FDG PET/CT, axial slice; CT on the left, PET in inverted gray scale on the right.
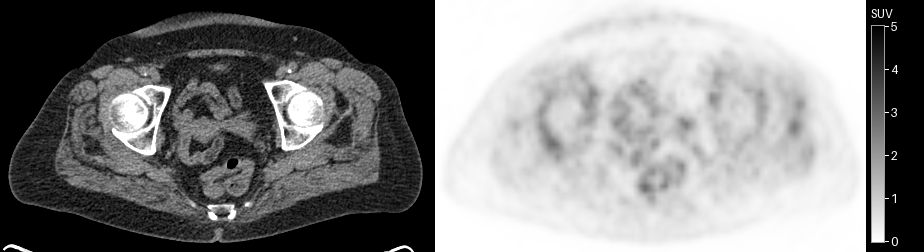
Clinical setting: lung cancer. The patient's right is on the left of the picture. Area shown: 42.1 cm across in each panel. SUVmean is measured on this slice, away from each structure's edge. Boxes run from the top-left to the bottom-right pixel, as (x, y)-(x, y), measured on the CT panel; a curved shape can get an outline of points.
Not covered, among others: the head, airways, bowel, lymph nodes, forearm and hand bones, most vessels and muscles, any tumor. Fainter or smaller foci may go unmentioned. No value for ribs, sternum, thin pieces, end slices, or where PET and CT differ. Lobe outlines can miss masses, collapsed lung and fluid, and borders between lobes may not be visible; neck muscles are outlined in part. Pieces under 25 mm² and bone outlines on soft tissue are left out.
The slice passes through the pelvis.
Outlined structures:
- Urinary bladder: (240, 126)-(250, 135)
- Left external iliac or femoral artery: (286, 61)-(298, 72)
- Right external iliac or femoral artery: (138, 67)-(148, 75)
- Left external iliac or femoral vein: (275, 67)-(287, 78)
- Right external iliac or femoral vein: (149, 68)-(159, 81)
- Left gluteus maximus: (254, 152)-(378, 214); SUVmean 0.7
- Right gluteus maximus: outline (65, 159) (106, 175) (164, 185) (190, 205) (191, 214) (155, 211) (116, 195) (75, 186) (61, 175) (60, 165); SUVmean 0.6
- Left gluteus medius: (329, 108)-(367, 158); SUVmean 1.4
- Right gluteus medius: (68, 119)-(96, 161); SUVmean 0.8
- Left gluteus minimus: outline (345, 96) (348, 111) (344, 120) (324, 143) (317, 143) (322, 133) (334, 120)
- Right gluteus minimus: (88, 116)-(124, 152); SUVmean 1.6
- Left iliopsoas: (294, 62)-(328, 84); SUVmean 1.0
- Right iliopsoas: (105, 68)-(142, 86); SUVmean 1.1
- Left ilium and acetabulum: (265, 81)-(322, 151); SUVmean 1.2
- Right hip bone around the acetabulum: (117, 85)-(170, 155); SUVmean 1.4
- Sacrum: (208, 204)-(234, 220)
- Left femur: (286, 89)-(325, 127); SUVmean 0.8
- Right femur: (108, 92)-(148, 131); SUVmean 0.8